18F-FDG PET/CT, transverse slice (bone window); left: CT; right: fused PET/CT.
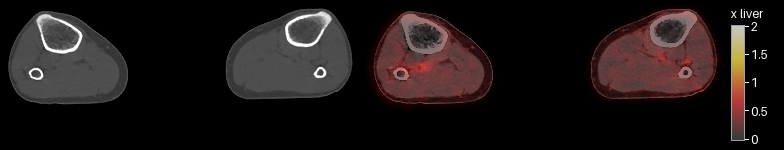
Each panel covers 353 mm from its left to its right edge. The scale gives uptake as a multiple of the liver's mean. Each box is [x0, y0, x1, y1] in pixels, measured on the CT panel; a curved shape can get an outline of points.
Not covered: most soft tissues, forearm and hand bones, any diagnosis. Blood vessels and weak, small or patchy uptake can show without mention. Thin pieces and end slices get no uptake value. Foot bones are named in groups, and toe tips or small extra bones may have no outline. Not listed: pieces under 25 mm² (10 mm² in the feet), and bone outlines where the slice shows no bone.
Lower legs.
[{"structure": "left fibula", "location": "[314, 66, 326, 77]"}, {"structure": "right fibula", "location": "[29, 67, 43, 78]"}, {"structure": "left tibia", "location": "[285, 10, 332, 48]", "uptake": "about 0.1 x liver"}, {"structure": "right tibia", "location": "[36, 13, 83, 54]", "uptake": "about 0.1 x liver"}]